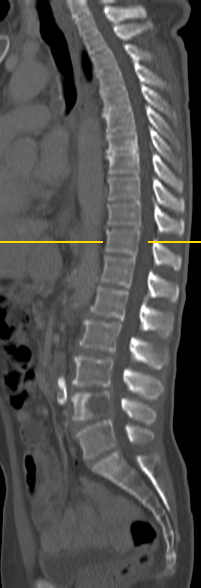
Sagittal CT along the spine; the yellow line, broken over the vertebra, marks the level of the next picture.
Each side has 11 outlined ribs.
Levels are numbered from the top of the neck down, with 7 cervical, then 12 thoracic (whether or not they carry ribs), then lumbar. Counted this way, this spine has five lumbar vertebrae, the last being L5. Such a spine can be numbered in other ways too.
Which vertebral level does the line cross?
The line crosses the T11 vertebral body.
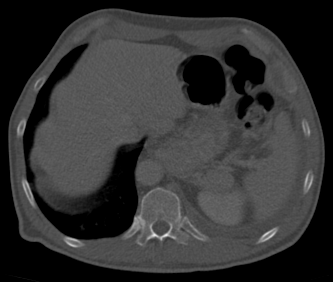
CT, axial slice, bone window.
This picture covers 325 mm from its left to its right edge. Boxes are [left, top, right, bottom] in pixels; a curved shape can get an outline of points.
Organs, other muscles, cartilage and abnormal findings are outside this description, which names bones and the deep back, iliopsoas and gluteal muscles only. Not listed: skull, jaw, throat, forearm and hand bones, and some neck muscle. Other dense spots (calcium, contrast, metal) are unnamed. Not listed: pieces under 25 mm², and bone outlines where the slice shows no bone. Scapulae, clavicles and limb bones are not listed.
T11 vertebra at [136, 189, 189, 244]. Left 8th rib: [303, 119, 309, 135]. Left 9th rib at [304, 170, 312, 192]. Left 10th rib at [258, 227, 278, 243]. Left 11th rib at [182, 217, 209, 241]. The right 7th rib is at [35, 76, 46, 89]. The right 8th rib is at [18, 117, 24, 135]. Right 9th rib at [22, 176, 34, 206]. The right 10th rib is at [62, 236, 81, 246]. The right 11th rib is at [122, 218, 139, 238]. The left deep back muscles are at [166, 242, 238, 261]. The right deep back muscles are at [104, 242, 157, 261].